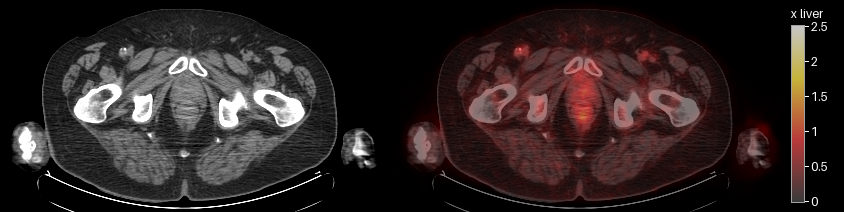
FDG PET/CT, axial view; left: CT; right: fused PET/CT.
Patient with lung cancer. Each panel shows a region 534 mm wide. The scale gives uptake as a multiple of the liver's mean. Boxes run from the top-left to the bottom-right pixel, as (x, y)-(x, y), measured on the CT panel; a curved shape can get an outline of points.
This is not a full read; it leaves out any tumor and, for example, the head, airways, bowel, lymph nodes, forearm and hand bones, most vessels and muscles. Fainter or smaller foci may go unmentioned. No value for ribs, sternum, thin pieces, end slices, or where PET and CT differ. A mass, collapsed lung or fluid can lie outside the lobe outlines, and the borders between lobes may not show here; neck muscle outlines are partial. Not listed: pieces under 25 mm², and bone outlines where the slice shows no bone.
Pelvis.
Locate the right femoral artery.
At (120, 48)-(125, 53).
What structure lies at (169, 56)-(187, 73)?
Right pubic bone, mean uptake 0.5 times the liver's.
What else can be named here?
Left femur: (254, 89)-(303, 126) and (238, 93)-(244, 100); mean uptake 0.2 times the liver's
Left pubic bone: (189, 58)-(206, 76); mean uptake 0.6 times the liver's
Left gluteus maximus: (197, 134)-(284, 182); mean uptake 0.2 times the liver's
Right femur: (74, 83)-(121, 122); mean uptake 0.2 times the liver's
Coccyx or lowest sacrum: (181, 152)-(187, 156)
Left iliopsoas: (262, 72)-(275, 85)
Left ischium: (219, 96)-(243, 126); mean uptake 0.4 times the liver's
Right iliopsoas: (100, 66)-(113, 79); mean uptake 0.3 times the liver's
Right gluteus maximus: (94, 130)-(171, 182); mean uptake 0.2 times the liver's
Right ischium: (132, 94)-(151, 122); mean uptake 0.5 times the liver's